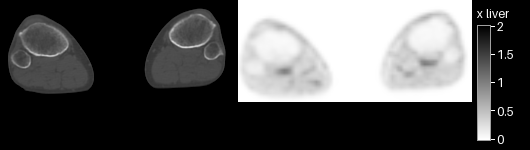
PET/CT with FDG, axial slice (bone window); left: CT; right: PET, darker meaning more uptake.
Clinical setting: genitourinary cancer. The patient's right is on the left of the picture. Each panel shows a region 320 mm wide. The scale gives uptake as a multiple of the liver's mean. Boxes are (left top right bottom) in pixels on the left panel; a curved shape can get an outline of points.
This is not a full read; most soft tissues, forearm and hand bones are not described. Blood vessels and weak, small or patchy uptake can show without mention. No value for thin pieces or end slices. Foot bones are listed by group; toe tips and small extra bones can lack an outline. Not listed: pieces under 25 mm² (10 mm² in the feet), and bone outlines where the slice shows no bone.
The slice passes through the lower legs.
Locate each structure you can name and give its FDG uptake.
Left fibula (204 44 221 59): mean uptake 0.2 times the liver's. Right fibula (11 52 30 68): mean uptake 0.2 times the liver's. Left tibia (168 13 215 48): mean uptake 0.1 times the liver's. Right tibia, (18 22 69 57), mean uptake 0.1 times the liver's.